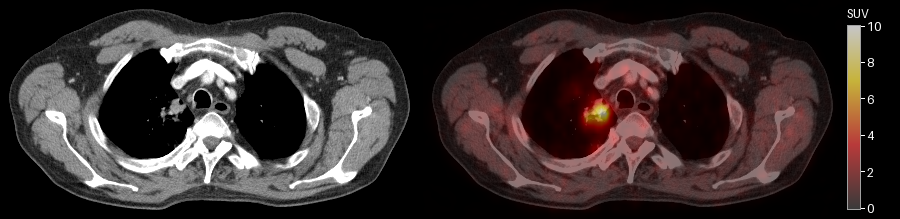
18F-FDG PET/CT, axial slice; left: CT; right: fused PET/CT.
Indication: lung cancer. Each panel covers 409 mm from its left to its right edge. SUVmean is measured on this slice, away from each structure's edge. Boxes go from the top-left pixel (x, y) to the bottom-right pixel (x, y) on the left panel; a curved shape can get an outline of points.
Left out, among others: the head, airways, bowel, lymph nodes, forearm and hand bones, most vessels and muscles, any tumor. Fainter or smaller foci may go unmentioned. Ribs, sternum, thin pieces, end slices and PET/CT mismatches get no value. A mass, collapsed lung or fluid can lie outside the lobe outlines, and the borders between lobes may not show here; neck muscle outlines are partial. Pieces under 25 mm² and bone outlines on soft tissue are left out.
The slice passes through the chest.
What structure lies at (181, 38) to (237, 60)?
Sternum.
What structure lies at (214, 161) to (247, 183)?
Left deep back muscles, SUVmean 0.7.
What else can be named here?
Left ribs: (247, 51) to (258, 70) and (305, 96) to (318, 129) and (234, 145) to (258, 167) and (277, 150) to (306, 167)
Right upper lobe: (100, 51) to (193, 158); SUVmean 0.7
Vertebrae (parts of two levels): (194, 113) to (229, 136) and outline (199, 137) (201, 137) (201, 141) (207, 150) (197, 150) (195, 157) (188, 161) (186, 166) (179, 169) (176, 164) (180, 160) (180, 156) (185, 151) (193, 148) and (216, 142) to (230, 149) and outline (227, 147) (230, 147) (213, 165) (207, 183) (205, 181) (207, 167) (202, 154) (215, 153) (217, 150) and (230, 154) to (243, 167); SUVmean 1.8
Right ribs: (160, 48) to (166, 55) and (103, 54) to (130, 89) and (90, 117) to (107, 149) and outline (189, 130) (192, 130) (194, 139) (172, 164) (140, 172) (120, 163) (163, 158) (185, 140)
Right deep back muscles: (171, 161) to (203, 183); SUVmean 0.9
Right scapula: outline (50, 110) (63, 114) (68, 143) (99, 176) (136, 189) (111, 183) (89, 185) (86, 180) (92, 178) (91, 171) (68, 147) (63, 128) (47, 116) (46, 112)
Left scapula: outline (365, 107) (370, 108) (370, 113) (357, 122) (356, 139) (342, 163) (345, 170) (355, 173) (353, 177) (344, 182) (326, 177) (301, 182) (291, 188) (296, 181) (324, 174) (341, 159) (354, 136) (352, 113); SUVmean 0.9
Left upper lobe: (234, 65) to (304, 157); SUVmean 0.5
Focal uptake in the right lung field, in or next to the right upper lobe, at (160, 101) to (188, 126): peak SUV 9.6 in this picture.